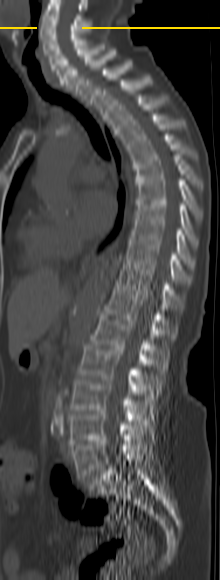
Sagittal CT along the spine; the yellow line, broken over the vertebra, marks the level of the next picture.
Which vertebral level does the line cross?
The slice is at C3.
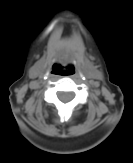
CT, axial slice, soft-tissue window.
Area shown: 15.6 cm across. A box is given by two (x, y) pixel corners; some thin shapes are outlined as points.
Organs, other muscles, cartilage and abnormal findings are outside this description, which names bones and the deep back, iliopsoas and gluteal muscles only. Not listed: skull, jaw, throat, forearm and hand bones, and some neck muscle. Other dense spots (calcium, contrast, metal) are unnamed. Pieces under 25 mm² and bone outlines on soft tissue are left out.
On this slice:
- Part of C2: (51, 101)-(76, 121)
- C3 vertebra: (45, 78)-(86, 106)